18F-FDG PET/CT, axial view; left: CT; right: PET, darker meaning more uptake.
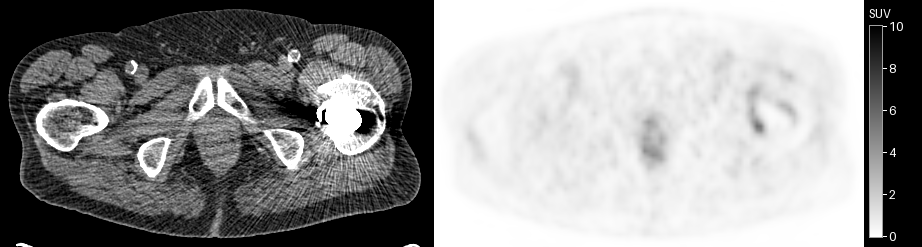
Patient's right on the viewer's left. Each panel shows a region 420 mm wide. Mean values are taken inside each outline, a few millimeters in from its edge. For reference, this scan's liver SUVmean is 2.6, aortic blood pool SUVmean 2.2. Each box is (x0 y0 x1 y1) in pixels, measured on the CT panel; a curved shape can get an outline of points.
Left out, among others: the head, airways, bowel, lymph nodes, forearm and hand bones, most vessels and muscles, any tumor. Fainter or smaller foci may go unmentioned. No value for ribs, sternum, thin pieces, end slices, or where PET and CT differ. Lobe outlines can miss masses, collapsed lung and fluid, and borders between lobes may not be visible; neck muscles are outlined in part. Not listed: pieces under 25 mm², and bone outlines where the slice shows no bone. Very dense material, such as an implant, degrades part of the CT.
The slice passes through the pelvis.
On this slice:
- Left femoral artery: (289 49 299 61)
- Right femoral artery: (126 62 136 73)
- Right femoral vein: (137 68 145 77)
- Left gluteus maximus: (238 154 388 214); SUVmean 0.6
- Right gluteus maximus: (46 155 202 214); SUVmean 0.6
- Left iliopsoas: (303 60 331 85); SUVmean 1.1
- Right iliopsoas: (86 71 122 101); SUVmean 0.8
- Left ischium and pubic bone: outline 220,75 223,75 228,80 228,82 231,85 231,87 236,92 237,96 245,103 246,108 250,112 250,116 252,118 254,118 254,121 256,122 256,127 258,129 260,129 261,131 263,129 276,129 277,128 288,129 289,131 297,132 302,137 303,140 302,153 300,154 300,159 297,162 297,167 296,168 287,168 284,165 284,163 281,161 280,157 278,156 277,152 275,151 274,146 269,141 269,138 264,136 262,131 258,130 257,128 252,127 250,124 246,124 245,122 241,121 236,116 234,116 233,114 229,113 226,110 224,110 220,105 218,105 217,101 217,97 218,96 217,80; SUVmean 0.8
- Right ischium: (138 137 171 178); SUVmean 0.9
- Right pubic bone: (186 75 213 121); SUVmean 0.9
- Left femur: (316 74 384 155); SUVmean 0.9
- Right femur: (36 99 108 150); SUVmean 0.6
Further areas of uptake in the abdomen or pelvis: (210 148 223 156); peak SUV 4.4 in this picture.